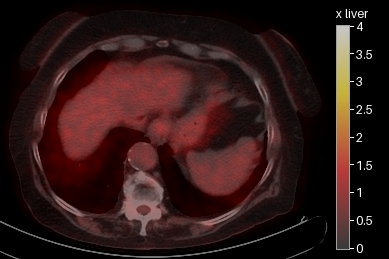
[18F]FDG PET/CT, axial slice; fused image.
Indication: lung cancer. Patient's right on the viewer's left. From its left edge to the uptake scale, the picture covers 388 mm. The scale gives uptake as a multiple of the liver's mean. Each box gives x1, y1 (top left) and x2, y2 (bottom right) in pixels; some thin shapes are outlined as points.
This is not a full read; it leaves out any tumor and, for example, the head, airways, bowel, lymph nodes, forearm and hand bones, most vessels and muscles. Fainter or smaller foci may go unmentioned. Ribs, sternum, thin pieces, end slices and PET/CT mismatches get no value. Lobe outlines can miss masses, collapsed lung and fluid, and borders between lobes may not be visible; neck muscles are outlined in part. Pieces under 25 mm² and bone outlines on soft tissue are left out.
Lower chest and upper abdomen.
[{"structure": "liver", "location": "x1=60 y1=71 x2=188 y2=155", "uptake": "here 0.9 times the whole liver's mean"}, {"structure": "left lower lobe", "location": "outline 165,144 169,147 170,156 176,163 183,178 198,192 211,195 212,197 225,197 242,188 261,164 262,152 265,148 265,154 262,158 265,162 265,169 255,186 249,190 246,196 228,209 207,215 188,215 174,205 169,188 163,178 158,148", "uptake": "mean uptake 0.3 times the liver's"}, {"structure": "right lower lobe", "location": "x1=39 y1=97 x2=146 y2=212", "uptake": "mean uptake 0.4 times the liver's"}, {"structure": "right middle lobe", "location": "x1=57 y1=51 x2=105 y2=97"}, {"structure": "spleen", "location": "x1=186 y1=137 x2=253 y2=192", "uptake": "mean uptake 0.7 times the liver's"}, {"structure": "stomach", "location": "x1=167 y1=106 x2=205 y2=146", "uptake": "mean uptake 0.9 times the liver's"}, {"structure": "aorta", "location": "x1=129 y1=143 x2=157 y2=169", "uptake": "mean uptake 0.7 times the liver's"}, {"structure": "inferior vena cava", "location": "x1=121 y1=115 x2=143 y2=129"}, {"structure": "left deep back muscles", "location": "x1=148 y1=220 x2=184 y2=233", "uptake": "mean uptake 0.3 times the liver's"}, {"structure": "right deep back muscles", "location": "x1=97 y1=218 x2=138 y2=233", "uptake": "mean uptake 0.2 times the liver's"}, {"structure": "vertebrae (parts of two levels)", "location": "x1=136 y1=172 x2=161 y2=204 and x1=127 y1=194 x2=139 y2=216 and x1=142 y1=205 x2=159 y2=217 and x1=129 y1=213 x2=159 y2=235"}, {"structure": "right ribs", "location": "x1=54 y1=65 x2=69 y2=87 and x1=41 y1=106 x2=46 y2=126 and x1=32 y1=140 x2=41 y2=168 and x1=49 y1=190 x2=84 y2=216 and x1=118 y1=202 x2=128 y2=214"}, {"structure": "left ribs", "location": "x1=255 y1=80 x2=268 y2=104 and x1=267 y1=124 x2=272 y2=143 and x1=259 y1=161 x2=271 y2=184 and x1=160 y1=204 x2=165 y2=212 and x1=198 y1=209 x2=238 y2=224"}]